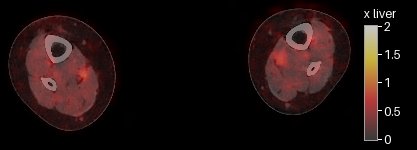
18F-FDG PET/CT, axial slice; PET fused with CT.
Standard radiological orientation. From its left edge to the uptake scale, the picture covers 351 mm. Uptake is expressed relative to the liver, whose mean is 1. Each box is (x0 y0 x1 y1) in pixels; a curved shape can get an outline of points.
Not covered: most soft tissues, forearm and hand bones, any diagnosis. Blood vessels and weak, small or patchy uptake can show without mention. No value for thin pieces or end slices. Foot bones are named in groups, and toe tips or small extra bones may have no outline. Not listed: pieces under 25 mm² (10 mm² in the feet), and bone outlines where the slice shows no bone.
Lower legs.
| Structure | Location | Uptake |
|---|---|---|
| left fibula | (307 62 320 74) | - |
| right fibula | (42 77 56 90) | - |
| left tibia | (286 23 313 50) | mean uptake 0.1 times the liver's |
| right tibia | (45 34 71 64) | mean uptake 0.1 times the liver's |